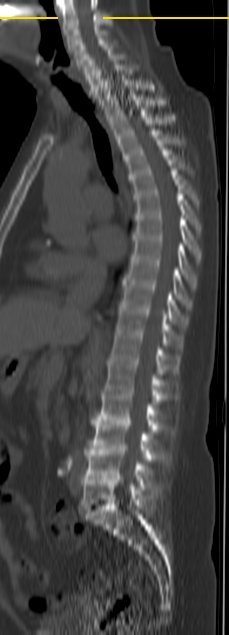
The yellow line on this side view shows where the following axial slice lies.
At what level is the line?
The line crosses the C2 vertebral body.
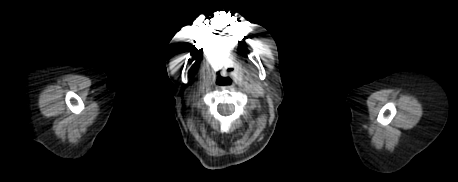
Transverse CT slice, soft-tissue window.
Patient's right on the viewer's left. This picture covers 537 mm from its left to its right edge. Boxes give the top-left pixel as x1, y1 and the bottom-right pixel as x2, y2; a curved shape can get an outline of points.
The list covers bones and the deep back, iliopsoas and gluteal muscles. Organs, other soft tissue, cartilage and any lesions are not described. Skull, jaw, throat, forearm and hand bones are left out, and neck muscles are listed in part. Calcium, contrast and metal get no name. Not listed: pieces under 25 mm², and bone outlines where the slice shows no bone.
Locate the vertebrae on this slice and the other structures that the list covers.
| Structure | Location |
|---|---|
| C2 vertebra | x1=206 y1=91 x2=245 y2=131 |
| left humerus | x1=377 y1=103 x2=395 y2=124 |
| right humerus | x1=66 y1=92 x2=83 y2=113 |